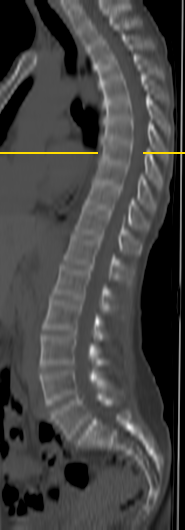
Sagittal CT along the spine; the yellow line, broken over the vertebra, marks the level of the next picture.
Level: T8.
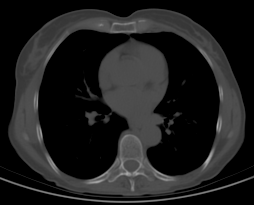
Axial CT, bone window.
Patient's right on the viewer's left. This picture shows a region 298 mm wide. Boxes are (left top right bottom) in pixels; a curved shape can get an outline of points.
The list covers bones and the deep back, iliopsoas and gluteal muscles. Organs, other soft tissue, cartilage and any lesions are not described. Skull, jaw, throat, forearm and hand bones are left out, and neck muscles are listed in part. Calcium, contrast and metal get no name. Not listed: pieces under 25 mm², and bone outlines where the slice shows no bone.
[{"structure": "part of T7", "location": "(130 179 133 189)"}, {"structure": "T8 vertebra", "location": "(108 135 153 181)"}, {"structure": "left 4th rib", "location": "(199 49 211 65)"}, {"structure": "left 5th rib", "location": "(218 85 223 100)"}, {"structure": "left 6th rib", "location": "(217 118 220 132)"}, {"structure": "left 7th rib", "location": "(202 149 213 170)"}, {"structure": "left 8th rib", "location": "(144 159 175 180)"}, {"structure": "right 4th rib", "location": "(44 37 63 64)"}, {"structure": "right 5th rib", "location": "(34 93 37 111)"}, {"structure": "right 6th rib", "location": "(37 125 42 142)"}, {"structure": "right 7th rib", "location": "(46 155 58 173)"}, {"structure": "right 8th rib", "location": "(85 158 119 183)"}, {"structure": "sternum", "location": "(110 22 137 32)"}, {"structure": "left deep back muscles", "location": "(136 178 165 190)"}, {"structure": "right deep back muscles", "location": "(104 178 128 190)"}]